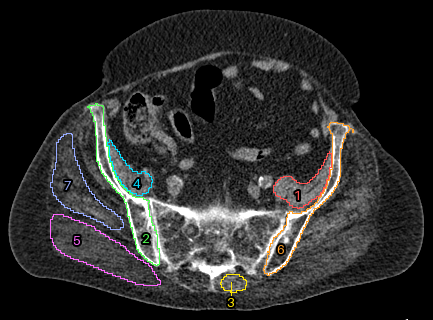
CT, axial slice, soft-tissue window.
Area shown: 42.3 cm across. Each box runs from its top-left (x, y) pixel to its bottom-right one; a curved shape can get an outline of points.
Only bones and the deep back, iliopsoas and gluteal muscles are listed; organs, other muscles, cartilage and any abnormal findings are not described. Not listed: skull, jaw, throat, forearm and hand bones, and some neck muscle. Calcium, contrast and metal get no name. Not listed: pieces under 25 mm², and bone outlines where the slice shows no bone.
Pelvis.
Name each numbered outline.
1: left iliopsoas
2: right hip bone
3: left deep back muscles
4: right iliopsoas
5: right gluteus maximus
6: left hip bone
7: right gluteus medius
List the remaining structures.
Sacrum: (150, 200) to (285, 285)
Right deep back muscles: (175, 271) to (205, 290)
Left gluteus maximus: outline (360, 223) (368, 223) (374, 236) (353, 261) (302, 284) (270, 289) (301, 259) (325, 250)
Left gluteus medius: outline (357, 149) (368, 154) (373, 168) (376, 186) (373, 205) (368, 212) (330, 233) (311, 249) (298, 249) (312, 222) (333, 208) (349, 188)
Left gluteus minimus: (340, 171) to (348, 187)
Right gluteus minimus: outline (86, 120) (91, 123) (95, 165) (117, 202) (110, 201) (96, 187) (81, 158) (78, 136)